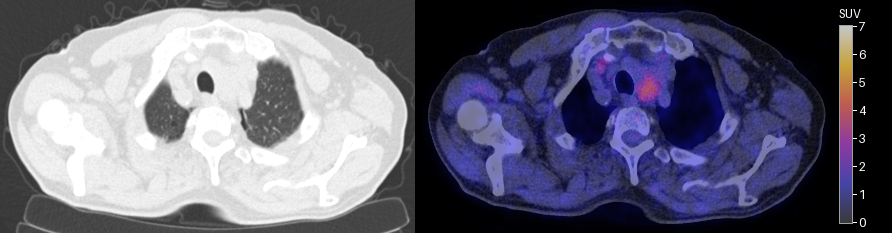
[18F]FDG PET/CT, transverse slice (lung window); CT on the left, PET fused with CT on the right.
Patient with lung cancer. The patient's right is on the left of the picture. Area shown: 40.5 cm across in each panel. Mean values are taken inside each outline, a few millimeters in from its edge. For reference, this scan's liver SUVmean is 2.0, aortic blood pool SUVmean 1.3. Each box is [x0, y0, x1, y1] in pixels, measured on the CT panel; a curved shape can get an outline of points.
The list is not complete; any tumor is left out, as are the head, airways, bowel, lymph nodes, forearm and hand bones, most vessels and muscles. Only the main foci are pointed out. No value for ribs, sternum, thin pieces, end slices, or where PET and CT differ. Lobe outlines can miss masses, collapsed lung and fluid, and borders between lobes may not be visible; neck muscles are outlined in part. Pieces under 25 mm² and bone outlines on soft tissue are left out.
The slice passes through the thoracic inlet.
Outlined structures:
- Left upper lobe: [240, 59, 302, 147]; SUVmean 0.6, well below the liver
- Right upper lobe: [144, 81, 191, 143]; SUVmean 0.5, well below the liver
- Left thyroid lobe: [206, 63, 232, 90]
- Right thyroid lobe: [191, 63, 205, 74]
- Left deep back muscles: [220, 155, 251, 184]; SUVmean 0.9
- Right deep back muscles: [172, 151, 206, 181]; SUVmean 0.8
- Right clavicle: [185, 52, 194, 60]
- Right humerus: [38, 100, 71, 133]; SUVmean 0.5
- Left scapula: outline 348,135 364,137 366,143 351,150 328,180 325,190 336,199 335,202 321,204 319,189 314,184 302,189 275,184 264,191 263,186 270,181 282,179 298,183 327,172 334,166; SUVmean 0.8
- Right scapula: [52, 113, 104, 195]; SUVmean 0.9
- Sternum: [187, 20, 247, 51]
- Vertebrae (parts of two levels): [191, 107, 234, 184] and [235, 148, 250, 161]; SUVmean 1.3
- Right ribs: outline 166,35 173,55 160,80 137,106 135,101 154,74 155,50 and [188, 117, 194, 126] and [138, 133, 154, 149]
- Left ribs: [261, 39, 277, 58] and [300, 115, 317, 143] and [251, 148, 285, 164]
A focus of increased uptake lies at the edge of the left thyroid lobe, at [219, 77, 239, 99]; peak SUV 3.8 in this picture.